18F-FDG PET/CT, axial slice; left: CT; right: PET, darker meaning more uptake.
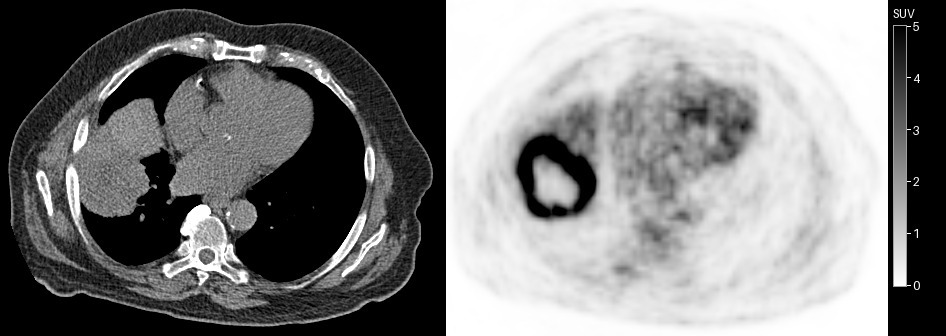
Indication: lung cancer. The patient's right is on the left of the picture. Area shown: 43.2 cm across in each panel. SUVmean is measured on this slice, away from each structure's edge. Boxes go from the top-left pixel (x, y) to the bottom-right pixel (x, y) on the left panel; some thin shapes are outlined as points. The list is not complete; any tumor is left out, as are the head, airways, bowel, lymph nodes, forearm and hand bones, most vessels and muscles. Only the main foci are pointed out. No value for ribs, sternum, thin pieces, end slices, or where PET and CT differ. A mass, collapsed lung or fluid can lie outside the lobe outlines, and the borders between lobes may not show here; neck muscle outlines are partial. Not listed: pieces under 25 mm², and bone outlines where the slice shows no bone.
Lower chest and upper abdomen.
Liver (105, 101) to (159, 156): SUVmean 2.7. Left lower lobe, (236, 154) to (364, 281), SUVmean 0.6. Right lower lobe outline (163, 151) (165, 163) (158, 171) (164, 175) (167, 165) (173, 167) (169, 180) (163, 183) (168, 190) (164, 203) (168, 206) (178, 197) (198, 196) (198, 204) (181, 219) (177, 229) (178, 243) (173, 249) (145, 263) (122, 263) (106, 253) (94, 238) (83, 213) (88, 219) (100, 221) (137, 213) (146, 204) (150, 189) (158, 188) (151, 181) (145, 159) (163, 154): SUVmean 0.7. The right middle lobe is at (99, 56) to (204, 122), SUVmean 0.6. The left upper lobe is at outline (283, 68) (307, 73) (332, 91) (355, 122) (363, 142) (363, 155) (325, 153) (287, 169) (279, 169) (308, 140) (316, 118) (313, 97) (301, 84) (280, 76) (277, 73), SUVmean 0.5. Myocardium outline (274, 84) (293, 85) (306, 91) (312, 99) (315, 120) (307, 140) (287, 163) (276, 169) (263, 170) (259, 164) (278, 156) (296, 136) (300, 127) (299, 107) (289, 96) (274, 93) (259, 105) (249, 120) (237, 120) (234, 111) (246, 104) (257, 91): SUVmean 2.8. The left atrium is at (182, 141) to (258, 195), SUVmean 2.3. Right atrium, (165, 87) to (202, 150), SUVmean 2.2. Left ventricle, (227, 94) to (299, 163), SUVmean 2.7. The right ventricle is at (207, 67) to (273, 112), SUVmean 1.9. Aorta, (227, 199) to (256, 230) and (202, 114) to (218, 132), SUVmean 2.0. Left deep back muscles (208, 276) to (249, 301): SUVmean 0.8. Right deep back muscles, (151, 271) to (195, 293), SUVmean 1.1. The left scapula is at outline (383, 225) (384, 232) (381, 239) (366, 251) (350, 271) (343, 275) (343, 272) (358, 256) (362, 245). Right scapula at (37, 172) to (52, 214). The sternum is at (221, 43) to (256, 61). The vertebrae (parts of two levels) are at outline (197, 205) (206, 205) (209, 215) (219, 219) (226, 230) (222, 258) (241, 274) (239, 283) (218, 270) (196, 266) (182, 269) (172, 277) (166, 275) (166, 265) (186, 258) (191, 252) (191, 236) (180, 230) and (197, 271) to (207, 281), SUVmean 1.8. The right ribs are at outline (137, 60) (141, 61) (133, 68) (132, 72) (128, 73) (109, 95) (99, 98) (103, 88) (113, 80) (113, 77) and (73, 121) to (87, 152) and outline (70, 168) (75, 171) (78, 185) (78, 224) (85, 240) (74, 221) (68, 198) (66, 173) and (178, 242) to (187, 255). Left ribs: outline (327, 74) (352, 102) (353, 107) (348, 107) (330, 87) (319, 80) (319, 76) (324, 77) and (365, 147) to (373, 181) and outline (364, 214) (363, 226) (346, 255) (313, 280) (314, 276) (331, 263) (331, 258) (344, 243) (354, 222) and (226, 245) to (237, 262) and (239, 269) to (247, 281) and (288, 281) to (309, 287).
An area of increased uptake lies in the chest, right of the midline, next to the right lower lobe and a right rib, covering (71, 134) to (149, 217); peak above SUV 5, the top of the scale.